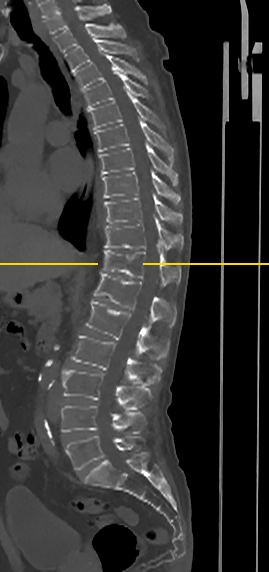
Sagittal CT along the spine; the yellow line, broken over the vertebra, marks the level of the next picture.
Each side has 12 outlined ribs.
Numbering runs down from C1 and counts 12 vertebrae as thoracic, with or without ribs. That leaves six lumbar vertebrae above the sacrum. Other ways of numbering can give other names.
The line crosses the T12 vertebral body.
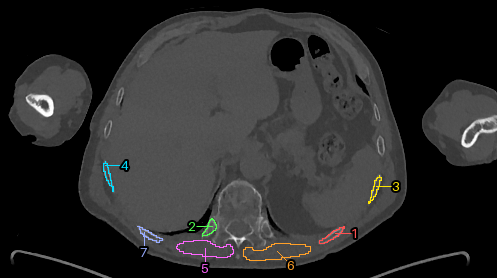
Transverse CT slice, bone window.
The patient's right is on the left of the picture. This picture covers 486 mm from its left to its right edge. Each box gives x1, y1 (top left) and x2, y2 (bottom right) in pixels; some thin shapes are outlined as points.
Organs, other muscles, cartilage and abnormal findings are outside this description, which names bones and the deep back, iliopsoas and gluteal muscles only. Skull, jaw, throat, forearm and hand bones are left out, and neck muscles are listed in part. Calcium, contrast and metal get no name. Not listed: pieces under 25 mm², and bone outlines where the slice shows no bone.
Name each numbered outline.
1: left 11th rib
2: right 12th rib
3: left 10th rib
4: right 10th rib
5: right deep back muscles
6: left deep back muscles
7: right 11th rib
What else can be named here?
T12 vertebra: x1=214 y1=180 x2=265 y2=247
Left 8th rib: x1=374 y1=104 x2=379 y2=120
Left 9th rib: x1=377 y1=137 x2=384 y2=154
Left 12th rib: x1=261 y1=220 x2=273 y2=237
Right 8th rib: x1=116 y1=87 x2=122 y2=105
Right 9th rib: x1=105 y1=121 x2=111 y2=137
Left humerus: x1=461 y1=112 x2=496 y2=148
Right humerus: x1=25 y1=92 x2=53 y2=118